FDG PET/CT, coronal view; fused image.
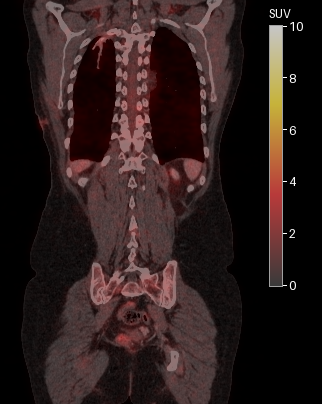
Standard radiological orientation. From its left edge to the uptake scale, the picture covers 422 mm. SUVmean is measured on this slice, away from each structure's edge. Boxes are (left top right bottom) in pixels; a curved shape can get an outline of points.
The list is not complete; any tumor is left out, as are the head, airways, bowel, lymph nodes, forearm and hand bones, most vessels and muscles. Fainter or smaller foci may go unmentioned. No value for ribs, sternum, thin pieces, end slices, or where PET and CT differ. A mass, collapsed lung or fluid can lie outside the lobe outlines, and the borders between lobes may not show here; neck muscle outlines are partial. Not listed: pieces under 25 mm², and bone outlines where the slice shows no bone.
The plane lies in the back part of the trunk.
[{"structure": "left kidney", "location": "(170 168 177 178)"}, {"structure": "liver", "location": "(71 160 90 171)"}, {"structure": "left lower lobe", "location": "(150 57 202 163)", "uptake": "SUVmean 0.7"}, {"structure": "right lower lobe", "location": "(70 68 114 159)", "uptake": "SUVmean 0.6"}, {"structure": "left upper lobe", "location": "(150 27 198 84)", "uptake": "SUVmean 0.6"}, {"structure": "right upper lobe", "location": "(78 37 114 73)", "uptake": "SUVmean 0.9"}, {"structure": "spleen", "location": "(183 159 200 179)", "uptake": "SUVmean 1.6"}, {"structure": "left deep back muscles", "location": "(136 162 169 264) and (137 0 154 30)", "uptake": "SUVmean 0.6"}, {"structure": "right deep back muscles", "location": "(89 160 130 272) and (115 3 132 30)", "uptake": "SUVmean 0.6"}, {"structure": "left gluteus maximus", "location": "(166 287 213 403)", "uptake": "SUVmean 0.6"}, {"structure": "right gluteus maximus", "location": "(49 278 104 403)", "uptake": "SUVmean 0.5"}, {"structure": "left gluteus medius", "location": "(176 271 187 298)", "uptake": "SUVmean 0.6"}, {"structure": "right gluteus medius", "location": "(87 275 89 281)"}, {"structure": "left ilium", "location": "(161 260 176 307)", "uptake": "SUVmean 1.4"}, {"structure": "left ischium", "location": "(166 351 177 371)"}, {"structure": "right ilium", "location": "(90 262 104 303)", "uptake": "SUVmean 1.3"}, {"structure": "sacrum", "location": "(122 273 162 305) and (101 276 123 302)", "uptake": "SUVmean 1.4"}, {"structure": "left scapula", "location": "outline 208,0 220,0 209,12 206,23 202,28 210,61 215,95 213,101 211,100 211,82 204,39 202,34 191,26 192,24 197,24 207,11", "uptake": "SUVmean 0.7"}, {"structure": "right scapula", "location": "outline 48,2 59,3 62,6 60,12 61,18 71,31 81,31 81,33 78,35 72,36 67,41 64,48 63,76 61,78 61,106 59,108 58,102 60,93 60,77 62,73 62,58 66,36 64,31 60,27 56,16 47,7 46,4", "uptake": "SUVmean 0.6"}, {"structure": "vertebrae (parts of 18 levels)", "location": "(133 0 136 3) and (133 12 135 17) and (150 19 153 22) and (131 23 139 31) and (118 29 149 43) and (120 42 131 56) and (138 42 144 52) and (122 55 127 63) and (137 57 141 64) and (122 71 126 78) and (137 72 140 79) and (122 86 126 93) and (136 87 140 93) and (120 101 126 109) and (136 102 141 109) and (117 114 127 133) and (136 115 143 131) and (117 130 144 150) and (119 152 123 158) and (123 152 146 170) and (119 166 122 173) and (141 166 144 173) and (128 175 135 187) and (129 196 133 208) and (128 216 136 229) and (126 232 136 247) and (128 249 135 261) and (125 263 145 273)", "uptake": "SUVmean 1.2"}, {"structure": "right ribs", "location": "(108 28 117 35) and (80 38 89 47) and (114 41 120 48) and (75 55 80 62) and (115 55 121 61) and (116 68 121 76) and (70 70 75 77) and (115 81 121 90) and (68 84 72 91) and (115 97 119 105) and (68 100 72 109) and (112 115 118 121) and (68 117 72 127) and (111 132 116 138) and (65 137 69 148) and (101 156 108 165) and (67 167 70 176) and (78 177 86 186)"}, {"structure": "left ribs", "location": "(162 19 177 26) and (149 31 154 36) and (188 42 194 51) and (145 44 150 51) and (143 56 147 63) and (196 61 200 69) and (141 69 146 78) and (199 76 204 84) and (141 82 146 91) and (200 89 204 98) and (142 97 147 106) and (201 104 204 114) and (144 114 149 121) and (200 123 205 131) and (145 132 150 137) and (203 147 207 156) and (152 154 158 163) and (199 175 204 184) and (187 185 193 191)"}]